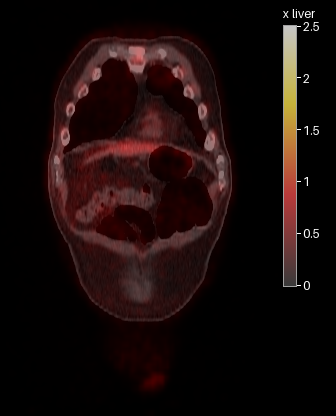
18F-FDG PET/CT, coronal reformat; PET fused with CT.
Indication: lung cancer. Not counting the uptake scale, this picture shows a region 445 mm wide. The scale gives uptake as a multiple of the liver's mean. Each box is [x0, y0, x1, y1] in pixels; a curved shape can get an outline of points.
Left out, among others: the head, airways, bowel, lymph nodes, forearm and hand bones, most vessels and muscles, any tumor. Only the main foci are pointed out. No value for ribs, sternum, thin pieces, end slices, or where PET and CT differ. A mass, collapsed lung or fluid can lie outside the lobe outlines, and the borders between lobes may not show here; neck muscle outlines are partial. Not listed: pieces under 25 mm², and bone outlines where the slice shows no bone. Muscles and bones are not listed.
The plane lies in the front part of the trunk.
Liver: outline 125,144 150,144 155,149 152,149 151,152 142,152 141,155 114,155 113,152 108,152 107,155 100,155 99,159 94,159 93,162 88,162 87,165 84,165 84,160 87,159 87,156 91,156 92,153 99,153 100,150 110,150 111,147 124,147. Right middle lobe [65, 103, 131, 149]: mean uptake 0.1 times the liver's. The left upper lobe is at outline 150,69 168,69 170,74 180,81 183,88 183,96 187,97 188,100 192,100 196,106 198,121 200,122 201,130 205,134 203,143 199,143 196,140 196,134 184,113 179,112 178,108 171,105 164,93 154,93 153,90 150,90 147,83, mean uptake 0.2 times the liver's. The right upper lobe is at [79, 59, 136, 108], mean uptake 0.2 times the liver's. The stomach is at [139, 147, 193, 180], mean uptake 0.2 times the liver's. The right ventricle is at [145, 113, 162, 133].